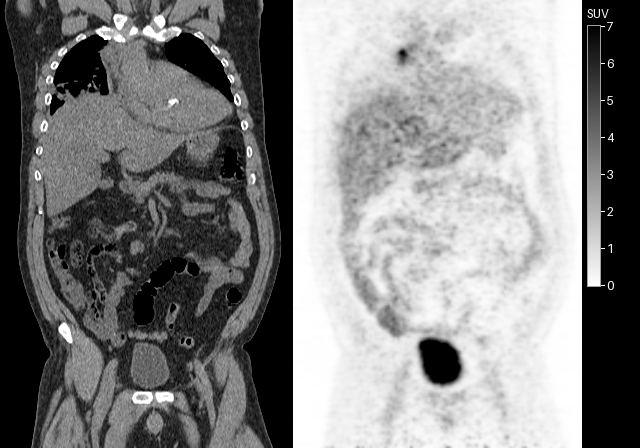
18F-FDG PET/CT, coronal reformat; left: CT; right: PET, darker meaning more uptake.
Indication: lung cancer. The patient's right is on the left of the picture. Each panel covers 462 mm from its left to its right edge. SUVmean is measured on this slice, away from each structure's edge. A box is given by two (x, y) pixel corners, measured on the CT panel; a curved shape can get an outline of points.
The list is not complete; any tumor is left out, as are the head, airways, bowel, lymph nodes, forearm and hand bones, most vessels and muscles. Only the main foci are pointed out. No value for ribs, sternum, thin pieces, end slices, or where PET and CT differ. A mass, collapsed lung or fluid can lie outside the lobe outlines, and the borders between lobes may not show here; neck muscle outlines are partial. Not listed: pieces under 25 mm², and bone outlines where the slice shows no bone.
The plane lies in the middle of the trunk.
Urinary bladder, (131, 347)-(168, 387), peak over SUV 7, where the scale ends. Gallbladder: (100, 180)-(108, 186). Liver (41, 94)-(189, 216): SUVmean about 2.7. The right lower lobe is at (51, 103)-(61, 113). Right middle lobe at outline (63, 77) (90, 78) (87, 80) (71, 78) (70, 80) (60, 81) (58, 87) (62, 90) (59, 92) (62, 102) (51, 104) (51, 97) (55, 96) (57, 91) (57, 86) (53, 81) (58, 81) and (65, 82)-(86, 95) and (94, 77)-(106, 93). The left upper lobe is at (166, 34)-(231, 100), SUVmean about 0.6. The right upper lobe is at (54, 36)-(106, 80), SUVmean about 0.7. Pancreas outline (157, 171) (180, 174) (183, 179) (173, 185) (155, 183) (144, 197) (142, 203) (138, 203) (133, 198) (134, 189): SUVmean about 1.6. Stomach, (185, 131)-(218, 162), SUVmean about 1.7. The myocardium is at (166, 86)-(229, 128), SUVmean about 1.9. Right atrium (123, 92)-(154, 123): SUVmean about 2.2. Left ventricle, (184, 94)-(223, 121), SUVmean about 1.8. Right ventricle (155, 112)-(181, 130): SUVmean about 1.8. The aorta is at (126, 45)-(164, 102), SUVmean about 1.9. Left external iliac or femoral artery: (193, 358)-(211, 395). The right external iliac or femoral artery is at outline (112, 358) (115, 358) (117, 363) (101, 390) (100, 402) (96, 406) (96, 397) (101, 389) (104, 369), SUVmean about 1.4. Left femoral vein: (194, 379)-(203, 396). Right external iliac or femoral vein, (103, 371)-(115, 404), SUVmean about 1.4. Portal and splenic vein: (107, 144)-(123, 151). Pulmonary artery (152, 62)-(199, 95): SUVmean about 1.8. Left iliopsoas: (212, 343)-(231, 383). Right iliopsoas, (73, 332)-(103, 400), SUVmean about 0.7. Left pubic bone near the pubic tubercle: (155, 392)-(172, 402). The right pubic bone is at (132, 392)-(151, 404), SUVmean about 1.7. The right ilium is at (58, 322)-(71, 342), SUVmean about 1.1. Left clavicle: (154, 15)-(164, 29). Right clavicle, (113, 15)-(125, 29), SUVmean about 1.5. Sternum: (143, 26)-(159, 40) and (129, 26)-(136, 35) and (122, 34)-(123, 40). Right ribs: (96, 26)-(122, 42) and (76, 34)-(84, 40) and (58, 47)-(65, 55) and (51, 62)-(57, 68) and (46, 77)-(51, 83) and (45, 94)-(50, 104) and (41, 120)-(46, 130) and (35, 146)-(41, 153) and (35, 171)-(39, 179). Left ribs at (160, 26)-(180, 40) and (195, 32)-(203, 38) and (211, 45)-(218, 53) and (221, 58)-(227, 65) and (228, 75)-(233, 81) and (235, 94)-(239, 106) and (241, 120)-(247, 128) and (247, 146)-(251, 156) and (251, 174)-(254, 183).
Increased uptake in or close to the urinary bladder lies at (125, 337)-(167, 385); peak over SUV 7, where the scale ends.
A focus of increased uptake lies in the chest, right of the midline, at (104, 49)-(115, 63); peak over SUV 7, where the scale ends. There is a focus of increased uptake in the chest, right of the midline (peak SUV 3.6 in this picture), at (116, 47)-(118, 50).
There is also increased uptake at (98, 326)-(101, 331) (peak SUV 4.4 in this picture), outside the named organs.